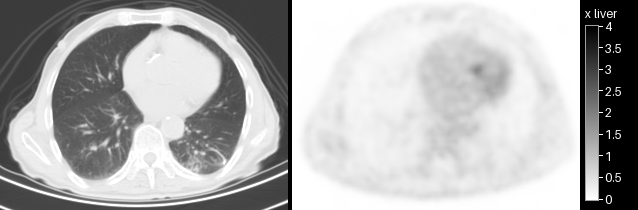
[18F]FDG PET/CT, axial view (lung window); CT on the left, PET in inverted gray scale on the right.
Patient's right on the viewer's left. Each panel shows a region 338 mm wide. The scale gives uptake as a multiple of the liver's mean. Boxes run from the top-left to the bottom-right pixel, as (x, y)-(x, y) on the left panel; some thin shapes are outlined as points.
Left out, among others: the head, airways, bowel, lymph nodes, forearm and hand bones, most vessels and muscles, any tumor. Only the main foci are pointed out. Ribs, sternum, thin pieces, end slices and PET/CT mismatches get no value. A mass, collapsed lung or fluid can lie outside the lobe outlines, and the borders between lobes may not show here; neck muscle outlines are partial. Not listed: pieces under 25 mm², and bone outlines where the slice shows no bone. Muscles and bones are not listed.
The slice passes through the chest.
Outlined structures:
- Left lower lobe: (169, 115)-(241, 173); mean uptake 0.3 times the liver's
- Right lower lobe: (54, 93)-(142, 181); mean uptake 0.3 times the liver's
- Right middle lobe: (51, 24)-(160, 119); mean uptake 0.2 times the liver's
- Left upper lobe: outline (171, 25) (185, 25) (213, 39) (233, 61) (245, 89) (245, 114) (241, 128) (222, 120) (195, 117) (193, 114) (219, 86) (220, 61) (201, 42) (186, 33) (173, 30); mean uptake 0.2 times the liver's
- Myocardium: outline (196, 52) (207, 54) (215, 60) (219, 77) (215, 89) (203, 102) (188, 107) (188, 103) (208, 85) (211, 76) (209, 66) (203, 60) (197, 60) (181, 71) (171, 66)
- Left atrium: (139, 87)-(184, 114); mean uptake 0.8 times the liver's
- Right atrium: (122, 46)-(146, 92); mean uptake 0.7 times the liver's
- Left ventricle: (164, 61)-(210, 103); mean uptake 1.1 times the liver's
- Right ventricle: (144, 33)-(197, 63); mean uptake 0.7 times the liver's
- Aorta: (161, 116)-(183, 138) and (147, 63)-(164, 79); mean uptake 0.8 times the liver's